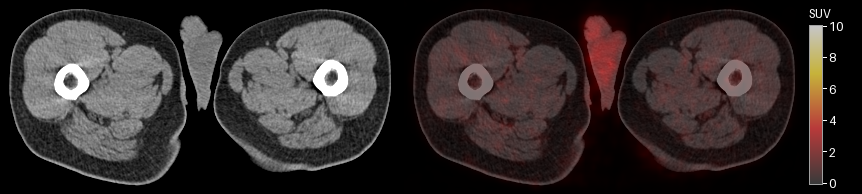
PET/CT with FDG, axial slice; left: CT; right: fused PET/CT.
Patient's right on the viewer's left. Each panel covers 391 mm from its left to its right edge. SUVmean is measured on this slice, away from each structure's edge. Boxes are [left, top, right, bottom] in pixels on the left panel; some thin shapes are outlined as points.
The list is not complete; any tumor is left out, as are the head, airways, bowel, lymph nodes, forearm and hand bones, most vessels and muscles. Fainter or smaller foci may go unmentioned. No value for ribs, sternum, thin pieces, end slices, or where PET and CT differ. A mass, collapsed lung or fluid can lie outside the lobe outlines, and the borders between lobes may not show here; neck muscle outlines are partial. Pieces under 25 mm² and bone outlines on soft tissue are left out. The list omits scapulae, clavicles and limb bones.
Level of the upper thighs, below the pelvic bones.
Left gluteus maximus, [286, 114, 336, 147], mean SUV 0.5. Right gluteus maximus, [66, 116, 131, 158], mean SUV 0.6.